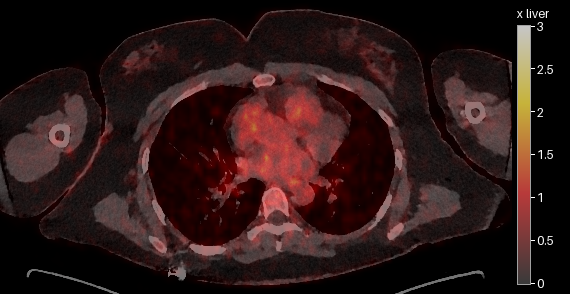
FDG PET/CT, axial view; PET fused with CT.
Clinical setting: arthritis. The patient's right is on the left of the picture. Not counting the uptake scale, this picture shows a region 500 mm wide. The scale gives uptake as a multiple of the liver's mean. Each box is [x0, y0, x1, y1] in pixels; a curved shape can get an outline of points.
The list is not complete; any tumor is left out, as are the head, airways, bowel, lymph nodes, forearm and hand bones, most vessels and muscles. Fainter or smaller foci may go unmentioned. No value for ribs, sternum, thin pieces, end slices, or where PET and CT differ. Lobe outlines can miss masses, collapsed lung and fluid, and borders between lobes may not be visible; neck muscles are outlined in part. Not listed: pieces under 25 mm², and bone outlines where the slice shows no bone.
The slice passes through the chest.
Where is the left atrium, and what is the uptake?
At [246, 145, 310, 179]; mean uptake 0.9 times the liver's.
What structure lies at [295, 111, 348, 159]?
Myocardium, mean uptake 0.6 times the liver's.
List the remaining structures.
Aorta: [256, 115, 286, 143] and [292, 184, 314, 204]; mean uptake 0.9 times the liver's
Right humerus: [47, 124, 69, 146]; mean uptake 0.3 times the liver's
Sternum: [253, 74, 274, 86]
Right lower lobe: [152, 173, 264, 244]
Right ventricle: [278, 88, 322, 124]; mean uptake 0.9 times the liver's
Left humerus: [465, 101, 486, 123]; mean uptake 0.3 times the liver's
Right middle lobe: [149, 104, 234, 181]
Right deep back muscles: [243, 233, 274, 253]; mean uptake 0.2 times the liver's
Right upper lobe: [159, 86, 249, 131]
Right atrium: [231, 103, 257, 146]; mean uptake 0.9 times the liver's
Left ventricle: [318, 128, 331, 141]
Left lower lobe: [299, 170, 392, 234]
Right ribs: [172, 82, 207, 106] and [143, 148, 148, 172] and [152, 200, 165, 224] and [189, 244, 223, 255]
Left upper lobe: [319, 83, 393, 175]; mean uptake 0.2 times the liver's
Left scapula: [390, 224, 403, 238]
Vertebrae (parts of two levels): [262, 188, 289, 217] and [249, 224, 297, 238] and [276, 242, 281, 250]; mean uptake 0.9 times the liver's
Right scapula: [150, 236, 165, 252]
Left deep back muscles: [283, 233, 316, 250]; mean uptake 0.3 times the liver's
Left ribs: [318, 74, 351, 90] and [378, 110, 391, 124] and [395, 150, 400, 169] and [369, 194, 391, 229]